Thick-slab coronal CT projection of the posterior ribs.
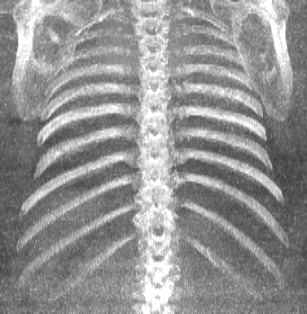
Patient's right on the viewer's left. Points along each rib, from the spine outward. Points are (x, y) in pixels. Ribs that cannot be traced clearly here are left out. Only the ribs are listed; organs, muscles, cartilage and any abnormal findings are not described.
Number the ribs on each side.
Right 1st rib: (119, 7) (99, 12)
Right 2nd rib: (120, 17)
Right 3rd rib: (122, 34) (101, 33) (82, 40)
Right 4th rib: (123, 51) (103, 51) (82, 54)
Right 5th rib: (124, 70) (103, 68) (82, 71)
Right 6th rib: (124, 90) (103, 87) (82, 91)
Right 7th rib: (124, 109) (103, 109) (83, 114)
Right 8th rib: (124, 131) (103, 134) (83, 143)
Right 9th rib: (125, 156) (104, 162) (84, 170)
Right 10th rib: (126, 179) (105, 187) (85, 197)
Right 11th rib: (127, 207) (107, 217) (87, 228)
Right 12th rib: (129, 237) (108, 252) (86, 269)
Left 1st rib: (178, 6) (199, 9)
Left 2nd rib: (179, 16) (222, 25)
Left 3rd rib: (181, 31) (201, 29) (223, 35)
Left 4th rib: (182, 52) (203, 50) (224, 54)
Left 5th rib: (182, 69) (203, 68) (224, 71)
Left 6th rib: (182, 90) (203, 88) (224, 92)
Left 7th rib: (183, 111) (203, 111) (224, 116)
Left 8th rib: (183, 132) (203, 133) (224, 138)
Left 9th rib: (183, 155) (204, 155) (225, 162)
Left 10th rib: (184, 177) (205, 181) (226, 190)
Left 11th rib: (185, 203) (207, 213) (228, 227)
Left 12th rib: (187, 238) (208, 253) (228, 269)